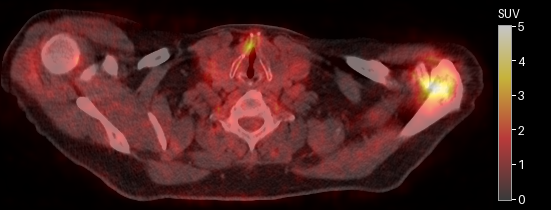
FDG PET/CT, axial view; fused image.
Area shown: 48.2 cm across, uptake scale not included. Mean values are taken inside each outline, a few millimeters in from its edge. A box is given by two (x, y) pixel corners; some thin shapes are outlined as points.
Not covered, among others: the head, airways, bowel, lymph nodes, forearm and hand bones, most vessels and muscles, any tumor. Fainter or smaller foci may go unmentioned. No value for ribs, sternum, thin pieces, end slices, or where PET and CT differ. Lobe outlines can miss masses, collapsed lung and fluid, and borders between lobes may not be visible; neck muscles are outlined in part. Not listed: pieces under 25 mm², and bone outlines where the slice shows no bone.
The slice passes through the lower neck.
Anatomy and uptake:
- Left thyroid lobe: (270, 75)-(281, 89)
- Right thyroid lobe: (223, 78)-(230, 89)
- Left deep back muscles (part): (260, 131)-(297, 160); SUVmean 0.9
- Right deep back muscles (part): (203, 132)-(242, 160); SUVmean 1.0
- Left clavicle: (345, 57)-(429, 88); SUVmean 0.7
- Right clavicle: (138, 48)-(169, 68); SUVmean 0.3
- Right humerus: (41, 33)-(81, 76); SUVmean 1.0
- Left scapula: outline (443, 60) (449, 61) (458, 74) (461, 88) (458, 107) (398, 140) (399, 134) (427, 100) (430, 72); SUVmean 1.8 outside the focus
- Right scapula: outline (85, 96) (125, 137) (129, 153) (115, 148) (107, 139) (101, 123) (77, 104) (76, 99) and (78, 54)-(117, 83) and (148, 115)-(164, 147); SUVmean 1.1
- Cervical vertebrae (parts of two levels): (240, 91)-(260, 99) and outline (238, 100) (242, 100) (240, 107) (243, 109) (254, 109) (263, 101) (272, 117) (283, 112) (294, 117) (280, 120) (251, 148) (247, 140) (226, 130) (219, 120) (211, 117) (212, 114) (230, 117) (232, 106); SUVmean 1.4
Focal uptake at the edge of the left scapula, at (424, 81)-(447, 96): peak above SUV 5, the top of the scale.